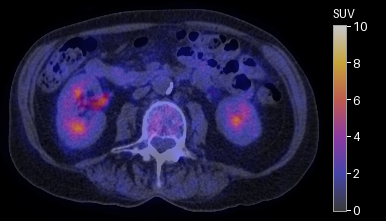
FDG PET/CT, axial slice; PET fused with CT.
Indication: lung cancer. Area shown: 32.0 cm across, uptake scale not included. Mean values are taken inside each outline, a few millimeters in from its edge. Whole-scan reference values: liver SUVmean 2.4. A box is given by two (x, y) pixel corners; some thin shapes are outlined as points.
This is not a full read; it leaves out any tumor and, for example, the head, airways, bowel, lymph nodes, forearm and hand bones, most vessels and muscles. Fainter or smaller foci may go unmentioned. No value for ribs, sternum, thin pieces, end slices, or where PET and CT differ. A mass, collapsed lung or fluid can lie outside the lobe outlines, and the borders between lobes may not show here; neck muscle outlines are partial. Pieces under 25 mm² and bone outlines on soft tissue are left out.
Abdominal level.
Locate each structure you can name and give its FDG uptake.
Left kidney (216, 96)-(261, 145): SUVmean 3.0, above the liver. Right kidney, (56, 75)-(105, 148), SUVmean 3.2, above the liver. The aorta is at (151, 76)-(172, 94), SUVmean 1.5, below the liver. Inferior vena cava: (133, 87)-(147, 99). Left deep back muscles (165, 164)-(224, 197): SUVmean 0.9. Right deep back muscles (91, 158)-(153, 197): SUVmean 0.9. Left psoas, (190, 104)-(205, 143), SUVmean 1.4. Right psoas, (117, 104)-(135, 137), SUVmean 0.9. The vertebra is at outline (158, 102) (171, 103) (182, 112) (185, 118) (183, 147) (193, 155) (180, 156) (176, 160) (166, 157) (159, 166) (159, 185) (157, 160) (150, 153) (111, 151) (140, 139) (144, 114), SUVmean 2.5.
Increased uptake in or close to the left kidney lies at (230, 107)-(246, 127); peak SUV 6.6 in this picture. On PET there is increased uptake at (67, 119)-(85, 135), (73, 87)-(84, 105) and (88, 94)-(107, 109), in or next to the right kidney (brightest of these: peak SUV 7.1 in this picture).